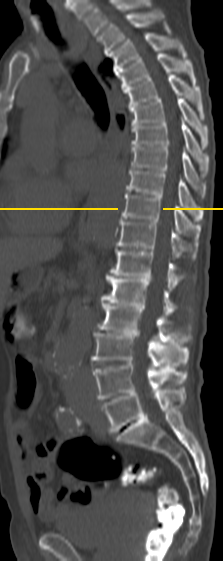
Sagittal CT along the spine; the yellow line, broken over the vertebra, marks the level of the next picture.
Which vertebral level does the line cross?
The line crosses the T10 vertebral body.
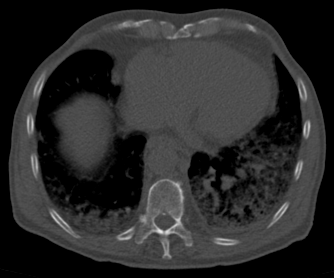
CT, axial slice, bone window.
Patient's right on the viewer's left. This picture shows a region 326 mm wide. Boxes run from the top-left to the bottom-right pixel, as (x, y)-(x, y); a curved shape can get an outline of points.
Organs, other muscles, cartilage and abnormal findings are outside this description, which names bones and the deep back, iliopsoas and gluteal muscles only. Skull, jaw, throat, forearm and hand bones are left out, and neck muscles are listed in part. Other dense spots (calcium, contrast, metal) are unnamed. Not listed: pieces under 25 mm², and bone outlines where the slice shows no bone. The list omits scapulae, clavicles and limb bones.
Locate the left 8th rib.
At (295, 160)-(302, 181).
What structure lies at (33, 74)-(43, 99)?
Right 6th rib.
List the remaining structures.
Part of T9: (159, 237)-(169, 256)
Left 9th rib: (267, 203)-(288, 228)
Left 10th rib: (212, 237)-(237, 244)
Left 7th rib: (303, 120)-(309, 139)
Right deep back muscles: (112, 239)-(160, 256)
Left 6th rib: (298, 80)-(306, 102)
Right 10th rib: (116, 227)-(135, 240) and (139, 215)-(144, 225)
T10 vertebra: (135, 179)-(192, 245)
Right 8th rib: (32, 154)-(38, 179)
Left deep back muscles: (172, 240)-(218, 258)
Right 9th rib: (50, 209)-(80, 238)
Right 7th rib: (27, 114)-(32, 138)